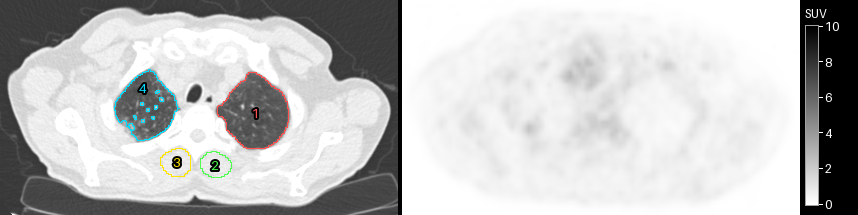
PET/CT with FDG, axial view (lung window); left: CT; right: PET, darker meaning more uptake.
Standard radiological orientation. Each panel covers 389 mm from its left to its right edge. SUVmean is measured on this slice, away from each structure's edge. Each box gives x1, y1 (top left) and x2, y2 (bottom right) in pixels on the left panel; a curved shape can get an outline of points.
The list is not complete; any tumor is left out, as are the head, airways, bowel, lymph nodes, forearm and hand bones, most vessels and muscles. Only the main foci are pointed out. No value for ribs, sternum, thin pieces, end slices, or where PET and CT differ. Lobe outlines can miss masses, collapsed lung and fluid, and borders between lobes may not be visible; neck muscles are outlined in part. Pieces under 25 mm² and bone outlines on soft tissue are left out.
Level of the thoracic inlet.
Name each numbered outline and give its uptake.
1: left upper lobe, SUVmean 0.4
2: left deep back muscles, SUVmean 0.6
3: right deep back muscles, SUVmean 0.7
4: right upper lobe, SUVmean 0.6
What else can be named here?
Left clavicle: x1=216 y1=46 x2=240 y2=62; SUVmean 0.9
Right clavicle: x1=161 y1=41 x2=184 y2=59; SUVmean 1.3
Left scapula: outline 324,132 338,132 342,137 338,142 326,145 304,170 300,179 305,190 302,195 290,193 291,182 285,175 275,180 269,180 266,174 250,176 266,172 273,177 276,172 294,171 314,157; SUVmean 0.8
Right scapula: outline 65,109 78,112 94,147 115,156 124,155 141,168 121,157 104,159 96,168 98,184 88,184 76,140 56,127 56,118; SUVmean 0.9
Sternum: x1=169 y1=29 x2=232 y2=53
Vertebra: x1=165 y1=111 x2=230 y2=159; SUVmean 1.4
Right ribs: outline 165,34 167,36 159,41 162,43 160,52 151,64 120,88 121,81 135,64 135,43 144,42 149,46 155,38 and x1=101 y1=101 x2=114 y2=130 and outline 176,117 179,118 178,129 162,146 141,154 131,154 123,148 149,142 161,136 170,128
Left ribs: outline 233,32 265,45 267,62 277,84 249,65 232,41 and x1=288 y1=92 x2=302 y2=127 and x1=216 y1=120 x2=229 y2=137 and x1=258 y1=145 x2=288 y2=161